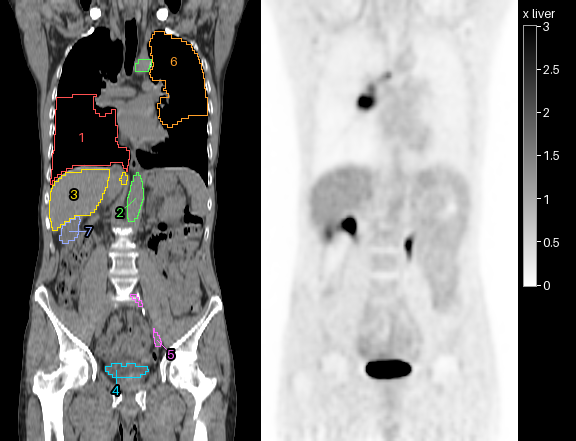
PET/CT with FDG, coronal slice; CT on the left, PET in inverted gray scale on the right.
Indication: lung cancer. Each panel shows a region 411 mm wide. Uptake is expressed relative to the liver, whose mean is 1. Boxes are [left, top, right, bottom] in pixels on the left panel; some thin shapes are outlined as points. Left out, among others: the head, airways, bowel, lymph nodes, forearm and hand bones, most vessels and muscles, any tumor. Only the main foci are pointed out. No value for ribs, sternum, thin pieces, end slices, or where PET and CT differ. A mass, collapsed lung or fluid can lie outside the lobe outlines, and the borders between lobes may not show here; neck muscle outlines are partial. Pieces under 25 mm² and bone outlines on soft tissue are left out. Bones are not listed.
The plane lies in the middle of the trunk.
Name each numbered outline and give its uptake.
1: right lower lobe, mean uptake 0.1 times the liver's
2: aorta, mean uptake 0.8 times the liver's
3: liver, mean uptake on this slice 1.0 times the whole liver's mean
4: urinary bladder, peak above 3 times the liver's mean, the top of the scale
5: left iliac or femoral vein
6: left upper lobe, mean uptake 0.2 times the liver's
7: right kidney, mean uptake 1.7 times the liver's
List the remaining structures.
Left adrenal gland: [146, 194, 155, 215]
Right adrenal gland: [101, 197, 109, 205]
Left lower lobe: [138, 116, 207, 184]; mean uptake 0.2 times the liver's
Right upper lobe: [56, 28, 121, 96]; mean uptake 0.2 times the liver's
Pancreas: [158, 197, 185, 218]; mean uptake 0.7 times the liver's
Spleen: [178, 169, 205, 215]; mean uptake 0.7 times the liver's
Stomach: [148, 169, 175, 193]; mean uptake 0.9 times the liver's
Left thyroid lobe: [136, 9, 140, 21]
Myocardium: [148, 128, 167, 149]
Left atrium: [117, 100, 154, 140]; mean uptake 0.7 times the liver's
Right atrium: [119, 134, 122, 140]
Left ventricle: [152, 131, 155, 137]
Right iliac vein: outline 109,291 112,291 110,306 102,322 99,337 95,337 95,325
Inferior vena cava: [106, 166, 121, 199]; mean uptake 0.7 times the liver's
Pulmonary artery: [106, 88, 134, 99] and [142, 81, 154, 90]; mean uptake 0.7 times the liver's
Left gluteus medius: [212, 313, 227, 368]; mean uptake 0.3 times the liver's
Right gluteus medius: [26, 303, 45, 374]; mean uptake 0.3 times the liver's
Left gluteus minimus: [198, 322, 213, 371]; mean uptake 0.3 times the liver's
Right gluteus minimus: [41, 316, 57, 368]; mean uptake 0.4 times the liver's
Left iliopsoas: outline 141,256 148,256 161,278 167,300 167,309 173,322 178,322 179,319 189,319 190,316 197,316 205,307 203,318 197,324 194,324 190,331 186,331 178,340 175,340 171,346 165,346 160,335 154,331 149,318 141,284 and [189, 397, 193, 406]; mean uptake 0.3 times the liver's
Right iliopsoas: [51, 247, 105, 343] and [64, 397, 66, 402]; mean uptake 0.4 times the liver's
On PET there is increased uptake at [66, 231, 69, 237], in or next to the right kidney (peak uptake 2.1 times the liver's mean).
Focal uptake in the chest, right of the midline, next to the right lower lobe and the pulmonary artery, at [96, 94, 115, 108]: peak above 3 times the liver's mean, the top of the scale. Focal uptake in the chest, near the midline, at [124, 72, 129, 77]: peak uptake 1.7 times the liver's mean. Focal uptake in the chest, right of the midline, next to the pulmonary artery, at [108, 84, 112, 87]: peak uptake 1.7 times the liver's mean.
There is increased uptake outside the named organs at [144, 238, 151, 252] (peak above 3 times the liver's mean, the top of the scale). Uptake is also increased at [79, 216, 95, 234] (peak above 3 times the liver's mean, the top of the scale).